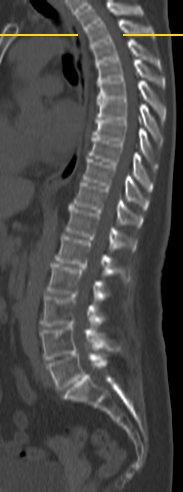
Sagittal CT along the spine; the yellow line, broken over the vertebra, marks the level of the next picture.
Level: T3.
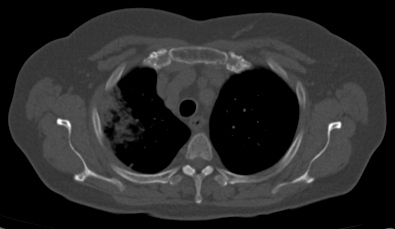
Transverse CT slice, bone window.
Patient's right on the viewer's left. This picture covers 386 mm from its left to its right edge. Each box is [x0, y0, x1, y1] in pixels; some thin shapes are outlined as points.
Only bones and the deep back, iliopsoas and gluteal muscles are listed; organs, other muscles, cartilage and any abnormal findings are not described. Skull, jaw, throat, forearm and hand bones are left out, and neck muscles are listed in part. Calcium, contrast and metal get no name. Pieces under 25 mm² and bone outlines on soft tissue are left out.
T3 at [187, 133, 212, 160] and [183, 171, 210, 203]. Part of T4 at [216, 176, 226, 184] and [170, 175, 181, 183] and [183, 165, 193, 172] and [202, 165, 212, 172]. Left rib 1: [224, 53, 251, 72]. Left rib 2: [268, 62, 287, 78]. Left rib 3 at [296, 84, 304, 107]. Left rib 4: outline 300,133 301,138 292,158 286,166 269,177 259,181 227,182 217,169 240,176 264,178 276,172 280,161. Right rib 1: [142, 49, 170, 68]. Right rib 2 at [105, 67, 122, 89]. Right rib 3: [93, 110, 102, 146]. Right rib 4: [114, 167, 179, 183]. Sternum: [169, 46, 228, 64]. Left scapula at outline 335,121 339,121 341,126 331,131 326,148 309,168 313,180 283,185 273,191 278,184 292,181 307,169 311,160 327,142 329,123. The right scapula is at outline 58,118 70,122 71,144 87,166 101,176 118,179 120,187 92,176 83,180 75,178 83,169 83,164 70,147 67,129 57,124. Left paraspinal muscles: [202, 178, 230, 198]. The right paraspinal muscles are at [165, 178, 193, 198].